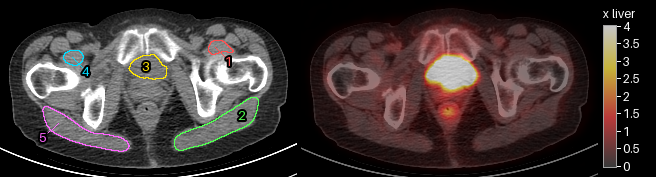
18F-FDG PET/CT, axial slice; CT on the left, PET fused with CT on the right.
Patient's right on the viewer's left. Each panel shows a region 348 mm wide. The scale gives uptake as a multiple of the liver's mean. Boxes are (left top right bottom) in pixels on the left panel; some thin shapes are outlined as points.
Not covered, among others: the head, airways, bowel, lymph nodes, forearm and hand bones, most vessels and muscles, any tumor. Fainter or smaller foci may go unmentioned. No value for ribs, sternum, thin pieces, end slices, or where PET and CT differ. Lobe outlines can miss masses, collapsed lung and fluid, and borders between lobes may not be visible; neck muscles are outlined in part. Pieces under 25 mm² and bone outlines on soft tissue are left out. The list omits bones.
Pelvis.
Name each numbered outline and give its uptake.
1: left iliopsoas, mean uptake 0.3 times the liver's
2: left gluteus maximus, mean uptake 0.3 times the liver's
3: urinary bladder, peak over 4 x liver, where the scale ends
4: right iliopsoas, mean uptake 0.5 times the liver's
5: right gluteus maximus, mean uptake 0.3 times the liver's
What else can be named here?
Left femoral artery: (197 37 202 44)
Right femoral artery: (85 45 92 50)
Left femoral vein: (191 37 197 46)
Increased uptake in or close to the urinary bladder lies at (124 54 177 92); peak over 4 x liver, where the scale ends.
There is increased uptake outside the named organs at (144 109 150 114) (peak uptake 2.3 times the liver's mean).